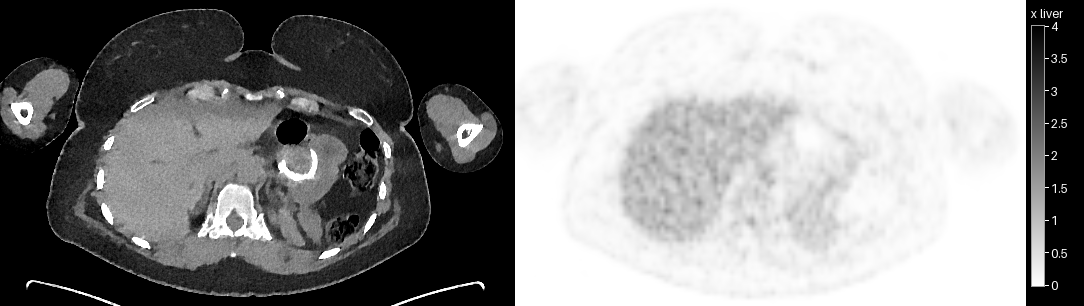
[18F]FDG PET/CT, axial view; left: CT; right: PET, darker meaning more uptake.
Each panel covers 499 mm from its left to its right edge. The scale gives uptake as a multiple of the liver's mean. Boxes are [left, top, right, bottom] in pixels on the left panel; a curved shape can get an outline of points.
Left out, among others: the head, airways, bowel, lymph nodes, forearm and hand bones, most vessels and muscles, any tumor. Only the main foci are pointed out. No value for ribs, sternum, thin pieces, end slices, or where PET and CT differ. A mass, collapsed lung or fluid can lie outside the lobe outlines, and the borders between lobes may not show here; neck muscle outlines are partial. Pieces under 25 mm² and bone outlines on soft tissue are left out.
The slice passes through the abdomen.
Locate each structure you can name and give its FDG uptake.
The left adrenal is at [267, 185, 271, 193]. The right adrenal is at [204, 177, 212, 201]. Left kidney at [269, 210, 275, 221]. Liver [104, 98, 278, 239] and [245, 96, 258, 100]: mean uptake on this slice 1.0 times the whole liver's mean. Pancreas at [304, 211, 321, 230]. Spleen at [279, 210, 303, 246]. The stomach with its contents is at [273, 118, 346, 203], about 0.4 x liver. Aorta [238, 156, 263, 183]: about 0.9 x liver. IVC, [204, 156, 229, 178], about 0.9 x liver. Left paraspinal muscles [238, 240, 305, 271]: about 0.2 x liver. Right paraspinal muscles [164, 239, 228, 264]: about 0.2 x liver. Left humerus, [457, 122, 483, 146], about 0.1 x liver. Right humerus, [10, 101, 33, 124], about 0.1 x liver. The vertebra is at [209, 185, 258, 239], about 0.6 x liver. The right ribs are at [132, 95, 153, 111] and [104, 137, 113, 148] and [97, 169, 103, 188] and [101, 203, 111, 224] and [198, 214, 214, 236] and [132, 237, 149, 247]. The left ribs are at [349, 109, 371, 124] and [383, 142, 390, 156] and [380, 182, 385, 198] and [365, 214, 376, 231] and [256, 214, 271, 239] and [319, 248, 339, 258].